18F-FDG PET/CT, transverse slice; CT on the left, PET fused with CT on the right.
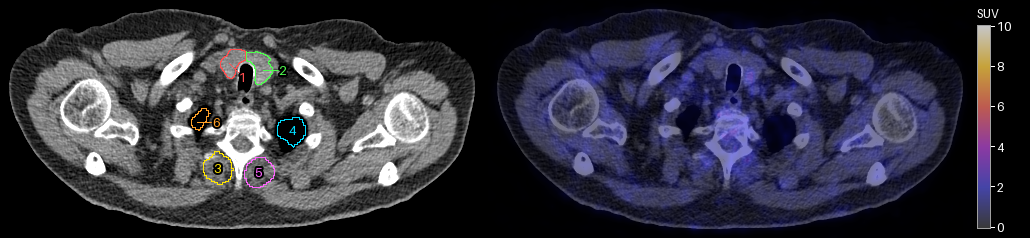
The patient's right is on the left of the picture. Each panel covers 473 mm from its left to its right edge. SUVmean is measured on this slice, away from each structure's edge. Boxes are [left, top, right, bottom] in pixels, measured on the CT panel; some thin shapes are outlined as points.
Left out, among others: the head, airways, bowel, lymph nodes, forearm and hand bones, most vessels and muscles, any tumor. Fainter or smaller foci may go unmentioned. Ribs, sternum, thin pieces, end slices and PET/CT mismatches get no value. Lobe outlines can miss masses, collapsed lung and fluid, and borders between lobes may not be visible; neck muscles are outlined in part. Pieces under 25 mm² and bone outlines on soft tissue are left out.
Lower neck and top of the chest.
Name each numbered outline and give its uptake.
1: right thyroid lobe, SUVmean 1.2
2: left thyroid lobe, SUVmean 1.5
3: right deep back muscles, SUVmean 1.1
4: left upper lobe
5: left deep back muscles, SUVmean 1.5
6: right upper lobe
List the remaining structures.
Left lower lobe: [280, 139, 292, 149]
Left clavicle: [293, 58, 323, 86]; SUVmean 1.2
Right clavicle: [159, 52, 193, 86]; SUVmean 1.0
Left humerus: [383, 93, 429, 143]; SUVmean 0.5
Right humerus: [60, 79, 110, 132]; SUVmean 0.6
Left scapula: [353, 123, 397, 152] and [378, 162, 398, 185]; SUVmean 1.3
Right scapula: [92, 118, 137, 144] and [85, 153, 104, 174]; SUVmean 1.0
Vertebrae (parts of two levels): [227, 108, 259, 122] and outline 231,122 237,125 257,123 259,146 263,148 262,152 243,163 239,187 234,162 217,144 226,136; SUVmean 1.9
Right ribs: [177, 99, 191, 110] and [171, 126, 191, 136] and [206, 126, 224, 132]
Left ribs: [299, 103, 313, 116] and [261, 129, 270, 139] and [306, 134, 319, 147]